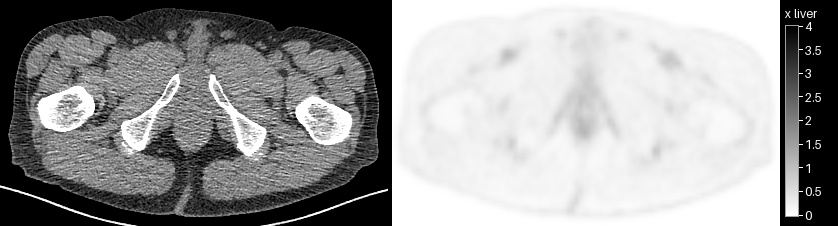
18F-FDG PET/CT, axial view; CT on the left, PET in inverted gray scale on the right.
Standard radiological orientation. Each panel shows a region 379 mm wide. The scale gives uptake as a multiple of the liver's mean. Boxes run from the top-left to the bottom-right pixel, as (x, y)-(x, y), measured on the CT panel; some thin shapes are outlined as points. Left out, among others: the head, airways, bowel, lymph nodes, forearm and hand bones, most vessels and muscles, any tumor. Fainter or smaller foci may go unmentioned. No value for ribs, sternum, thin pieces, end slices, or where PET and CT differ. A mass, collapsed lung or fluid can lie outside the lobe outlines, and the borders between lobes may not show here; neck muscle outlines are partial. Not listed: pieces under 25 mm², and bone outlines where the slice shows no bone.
Pelvis.
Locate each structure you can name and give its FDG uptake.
[{"structure": "left gluteus maximus", "location": "(206, 148)-(340, 198)", "uptake": "mean uptake 0.2 times the liver's"}, {"structure": "right gluteus maximus", "location": "(38, 134)-(171, 193)", "uptake": "mean uptake 0.2 times the liver's"}, {"structure": "left iliopsoas", "location": "(288, 74)-(314, 96)", "uptake": "mean uptake 0.3 times the liver's"}, {"structure": "right iliopsoas", "location": "(81, 70)-(102, 90)", "uptake": "mean uptake 0.2 times the liver's"}, {"structure": "left inferior pubic (ischiopubic) ramus and ischium", "location": "outline (209, 74) (219, 82) (222, 92) (238, 113) (265, 128) (265, 137) (256, 157) (247, 157) (238, 147) (234, 128) (221, 112) (207, 84)", "uptake": "mean uptake 0.2 times the liver's"}, {"structure": "right inferior pubic (ischiopubic) ramus and ischium", "location": "outline (175, 74) (179, 74) (179, 86) (170, 101) (157, 111) (145, 146) (127, 152) (121, 124) (153, 107)", "uptake": "mean uptake 0.2 times the liver's"}, {"structure": "left femur", "location": "(295, 96)-(352, 145)", "uptake": "mean uptake 0.1 times the liver's"}, {"structure": "right femur", "location": "(37, 86)-(94, 131)", "uptake": "mean uptake 0.1 times the liver's"}]